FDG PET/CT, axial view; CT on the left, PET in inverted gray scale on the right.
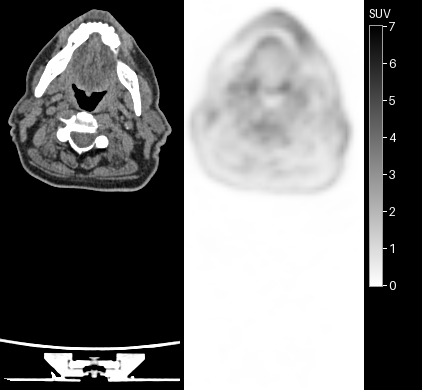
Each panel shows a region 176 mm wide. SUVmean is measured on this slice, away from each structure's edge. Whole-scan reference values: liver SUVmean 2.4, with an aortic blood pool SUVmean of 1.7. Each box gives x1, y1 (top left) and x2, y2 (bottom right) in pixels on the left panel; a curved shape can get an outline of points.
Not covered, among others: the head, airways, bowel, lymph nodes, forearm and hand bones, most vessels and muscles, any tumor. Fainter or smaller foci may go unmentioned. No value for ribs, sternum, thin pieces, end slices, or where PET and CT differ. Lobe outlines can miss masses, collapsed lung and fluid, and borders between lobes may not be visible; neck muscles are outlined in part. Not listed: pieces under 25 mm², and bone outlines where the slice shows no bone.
Level of the upper cervical spine.
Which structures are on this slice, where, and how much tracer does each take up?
Cervical vertebrae (parts of two levels): x1=77 y1=113 x2=94 y2=121 and outline 72,116 74,116 73,123 80,127 91,128 95,126 94,121 96,122 96,127 93,132 74,131 73,129 68,132 71,141 78,148 91,147 82,152 78,152 72,147 70,141 63,141 57,137 58,130 66,126 66,122 61,119 70,119 and x1=95 y1=136 x2=107 y2=146
A focus of increased uptake lies at the level of the upper neck, left of the midline, in front of the spine, at x1=97 y1=84 x2=104 y2=89; peak SUV 3.5 in this picture. A focus of increased uptake lies at the level of the upper neck, over 4 cm in front of the spine, left of the midline, at x1=115 y1=34 x2=118 y2=40; peak SUV 3.4 in this picture.